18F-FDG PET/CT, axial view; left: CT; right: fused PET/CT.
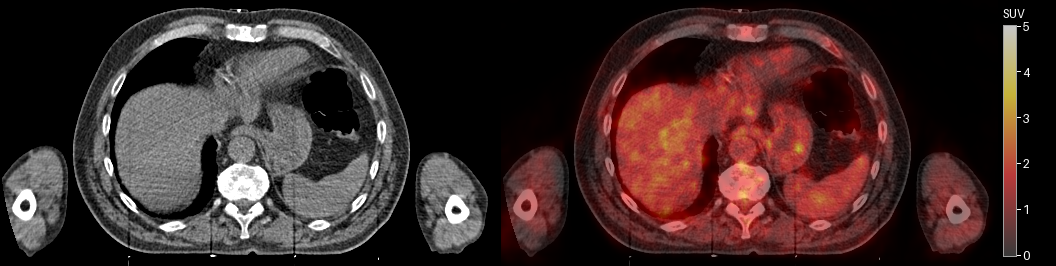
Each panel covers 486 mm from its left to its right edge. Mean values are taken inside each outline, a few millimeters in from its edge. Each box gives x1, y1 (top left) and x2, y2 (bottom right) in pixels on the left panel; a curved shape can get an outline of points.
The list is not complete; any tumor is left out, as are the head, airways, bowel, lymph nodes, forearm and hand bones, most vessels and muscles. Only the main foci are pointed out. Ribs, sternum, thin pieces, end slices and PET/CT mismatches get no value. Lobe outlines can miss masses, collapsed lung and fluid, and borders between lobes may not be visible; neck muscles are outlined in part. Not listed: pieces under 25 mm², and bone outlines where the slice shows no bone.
Lower chest and upper abdomen.
On this slice:
Liver: x1=115 y1=85 x2=213 y2=207 and x1=238 y1=96 x2=259 y2=121; mean SUV 2.0
Lower lobe of the right lung: outline 211,137 216,142 214,163 217,170 210,198 196,213 166,216 188,207 198,195 203,181 201,151 204,142 and x1=111 y1=105 x2=122 y2=146 and x1=111 y1=151 x2=114 y2=163
Middle lobe of the right lung: x1=115 y1=39 x2=205 y2=106; mean SUV 0.3, well below the liver
Spleen: x1=283 y1=154 x2=367 y2=216; mean SUV 1.8, similar to the liver
Stomach with its contents: x1=261 y1=107 x2=311 y2=175; mean SUV 1.6, below the liver
Heart muscle: x1=289 y1=56 x2=305 y2=70
Right ventricle: x1=237 y1=48 x2=302 y2=84; mean SUV 1.2, below the liver
Aorta: x1=228 y1=136 x2=254 y2=161; mean SUV 1.5, below the liver
IVC: x1=200 y1=110 x2=227 y2=132; mean SUV 1.2, below the liver
Left paraspinal muscles: x1=251 y1=219 x2=297 y2=243; mean SUV 1.1
Right paraspinal muscles: x1=186 y1=219 x2=237 y2=241; mean SUV 1.0
Left humerus: x1=445 y1=195 x2=468 y2=223; mean SUV 0.6
Right humerus: x1=13 y1=189 x2=35 y2=220; mean SUV 1.1
Sternum: x1=230 y1=25 x2=258 y2=41
Vertebrae (parts of two levels): x1=218 y1=164 x2=268 y2=199 and x1=226 y1=204 x2=236 y2=210 and x1=251 y1=204 x2=262 y2=210 and outline 226,210 236,211 243,216 250,214 252,211 262,210 259,215 255,215 248,222 247,238 241,238 240,222; mean SUV 2.0
Right ribs: x1=112 y1=74 x2=125 y2=95 and x1=103 y1=116 x2=110 y2=135 and x1=104 y1=157 x2=113 y2=175 and x1=121 y1=193 x2=137 y2=212 and x1=160 y1=222 x2=185 y2=230
Left ribs: x1=321 y1=37 x2=339 y2=56 and x1=361 y1=76 x2=374 y2=98 and x1=377 y1=122 x2=385 y2=143 and x1=371 y1=162 x2=377 y2=178 and x1=351 y1=194 x2=365 y2=212 and x1=308 y1=220 x2=328 y2=229